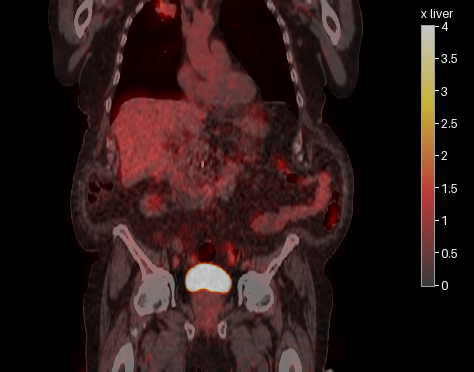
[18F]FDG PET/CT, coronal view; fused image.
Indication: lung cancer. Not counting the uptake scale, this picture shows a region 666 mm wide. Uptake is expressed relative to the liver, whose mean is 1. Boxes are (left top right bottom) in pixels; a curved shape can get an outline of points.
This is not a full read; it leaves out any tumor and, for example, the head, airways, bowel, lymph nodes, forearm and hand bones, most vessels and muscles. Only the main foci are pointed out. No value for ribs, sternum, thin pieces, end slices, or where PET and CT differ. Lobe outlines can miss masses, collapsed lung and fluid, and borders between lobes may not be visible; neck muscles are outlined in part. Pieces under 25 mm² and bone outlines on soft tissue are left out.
The plane lies in the middle of the trunk.
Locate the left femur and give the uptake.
At (245 281 272 312) and (279 347 301 371); mean uptake 0.1 times the liver's.
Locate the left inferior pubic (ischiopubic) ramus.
At (218 322 225 337).
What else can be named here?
Right ilium and acetabulum: outline 117,225 125,225 131,240 134,241 138,249 141,250 155,269 162,269 163,272 168,272 169,275 172,275 174,305 172,305 171,297 167,296 163,287 155,287 154,283 144,283 137,259 134,258 131,250 128,249 125,241 122,237 119,237 118,233 114,237 113,231; mean uptake 0.4 times the liver's
Right upper lobe: (126 0 180 49); mean uptake 0.2 times the liver's
Right ventricle: (202 81 225 105); mean uptake 0.6 times the liver's
Left scapula: (307 0 310 2)
Left upper lobe: (220 0 290 96); mean uptake 0.2 times the liver's
Right iliac artery: (172 256 177 258)
Left humerus: (322 0 339 43); mean uptake 0.3 times the liver's
Right inferior pubic (ischiopubic) ramus: (185 322 194 340)
Left iliopsoas: (249 241 283 271) and (273 294 282 330); mean uptake 0.4 times the liver's
Right atrium: (176 63 204 102); mean uptake 0.7 times the liver's
Urinary bladder: (187 266 228 293); peak above 4 times the liver's mean, the top of the scale
Right iliopsoas: (136 241 167 268); mean uptake 0.4 times the liver's
Right kidney: (139 194 166 218)
Left lower lobe: (264 81 296 108)
Pancreas: (238 138 257 162) and (189 166 204 187) and (196 147 205 152); mean uptake 0.5 times the liver's
Right lower lobe: outline 135,91 156,91 157,94 166,94 167,91 174,91 178,96 177,99 173,99 172,96 144,96 143,93 138,93 137,96 128,96 127,99 123,99 119,103 113,121 111,121 114,100 117,94 134,94
Left ilium and acetabulum: outline 289,234 295,234 295,237 298,238 297,243 283,256 274,274 271,275 269,280 260,280 259,283 256,283 255,287 247,291 247,296 242,297 242,302 238,302 237,284 240,278 243,275 247,275 248,272 264,275 273,259 278,259 283,252; mean uptake 0.2 times the liver's
Main pulmonary artery: (210 41 229 71); mean uptake 0.6 times the liver's
Right femur: (134 281 168 315) and (112 341 133 371) and (132 328 136 337); mean uptake 0.2 times the liver's
Left iliac vein: (240 263 245 271)
Portal and splenic vein: (187 138 208 149) and (173 128 183 137) and (229 138 237 140)
Aorta: (186 16 215 77); mean uptake 0.8 times the liver's
Right iliac vein: (173 259 178 268)
Stomach: (233 116 269 137); mean uptake 0.6 times the liver's
Right ribs: (136 3 142 12) and (126 19 131 27) and (121 34 125 46) and (117 53 121 62) and (114 72 119 83) and (107 100 109 112) and (107 141 109 146)
Left ventricle: (225 75 252 102) and (217 75 220 80); mean uptake 0.5 times the liver's
Left iliac artery: (245 259 248 265)
Right middle lobe: (116 44 179 96); mean uptake 0.2 times the liver's
Right humerus: (74 0 91 37); mean uptake 0.3 times the liver's
Liver: (114 97 207 187); here 1.0 times the whole liver's mean
Right gluteus minimus: (118 241 132 280); mean uptake 0.3 times the liver's
Left ribs: (267 0 273 12) and (278 19 283 24) and (283 34 288 43) and (287 53 291 62) and (291 69 296 83) and (296 94 302 105) and (296 131 301 143)
Left gluteus minimus: (285 263 294 277)
Myocardium: (214 69 257 105); mean uptake 0.5 times the liver's
Right gluteus medius: (110 253 119 280)
Focal uptake in the chest, right of the midline, next to the right upper lobe, at (157 3 164 8): peak uptake 1.8 times the liver's mean. Focal uptake in the chest, right of the midline, next to the right upper lobe, at (162 13 165 15): peak uptake 1.4 times the liver's mean.